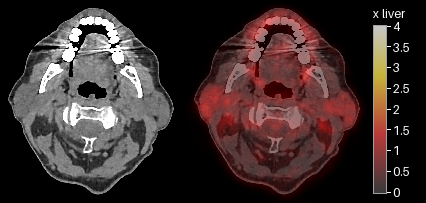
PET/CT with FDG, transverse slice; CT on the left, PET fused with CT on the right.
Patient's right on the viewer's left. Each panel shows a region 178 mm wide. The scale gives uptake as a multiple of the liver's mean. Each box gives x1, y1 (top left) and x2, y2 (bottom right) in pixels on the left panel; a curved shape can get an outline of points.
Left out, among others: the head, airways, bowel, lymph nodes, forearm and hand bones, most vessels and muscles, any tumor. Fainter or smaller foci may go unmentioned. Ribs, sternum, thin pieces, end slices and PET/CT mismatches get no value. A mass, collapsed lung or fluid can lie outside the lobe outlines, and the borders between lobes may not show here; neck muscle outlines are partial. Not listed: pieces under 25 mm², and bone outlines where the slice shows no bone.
Level of the upper cervical spine.
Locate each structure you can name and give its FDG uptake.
On this slice:
Cervical vertebrae (parts of two levels): x1=67 y1=103 x2=117 y2=133 and x1=63 y1=111 x2=65 y2=120 and x1=81 y1=135 x2=97 y2=153; mean uptake 0.6 times the liver's